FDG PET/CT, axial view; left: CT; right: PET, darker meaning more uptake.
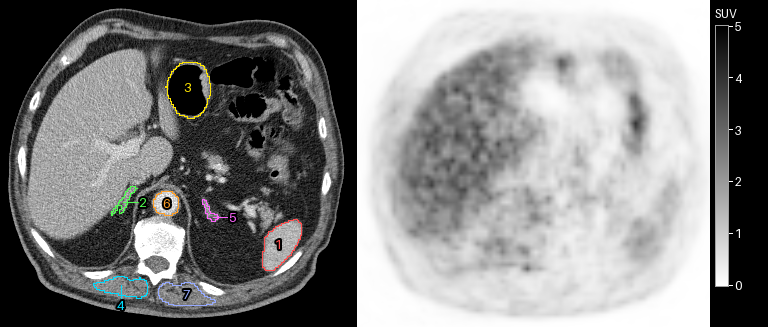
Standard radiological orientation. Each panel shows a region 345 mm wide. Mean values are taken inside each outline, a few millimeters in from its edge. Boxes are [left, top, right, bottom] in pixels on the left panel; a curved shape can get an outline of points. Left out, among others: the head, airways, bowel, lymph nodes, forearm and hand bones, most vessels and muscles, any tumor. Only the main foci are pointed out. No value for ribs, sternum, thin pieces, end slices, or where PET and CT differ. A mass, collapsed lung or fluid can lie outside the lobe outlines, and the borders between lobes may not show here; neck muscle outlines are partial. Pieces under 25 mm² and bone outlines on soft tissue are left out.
Abdomen.
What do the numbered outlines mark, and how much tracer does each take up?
1: spleen, SUVmean about 1.4
2: right adrenal gland
3: stomach, SUVmean about 0.5
4: right deep back muscles, SUVmean about 0.6
5: left adrenal gland
6: aorta, SUVmean about 1.7
7: left deep back muscles, SUVmean about 0.6
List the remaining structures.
Liver: [28, 48, 180, 239] and [150, 46, 163, 67]; SUVmean about 2.4
Pancreas: [205, 154, 227, 173] and [262, 208, 272, 225]
Inferior vena cava: [128, 169, 149, 184]; SUVmean about 1.8
Portal and splenic vein: [98, 134, 146, 161] and [245, 205, 257, 218]; SUVmean about 2.8
Vertebra: [135, 222, 184, 284]; SUVmean about 1.6
Right ribs: [30, 93, 38, 110] and [19, 148, 24, 176] and [33, 231, 53, 256] and [85, 271, 110, 278]
Left ribs: [319, 119, 326, 138] and [322, 174, 329, 195] and [275, 253, 300, 275] and [199, 282, 221, 294]